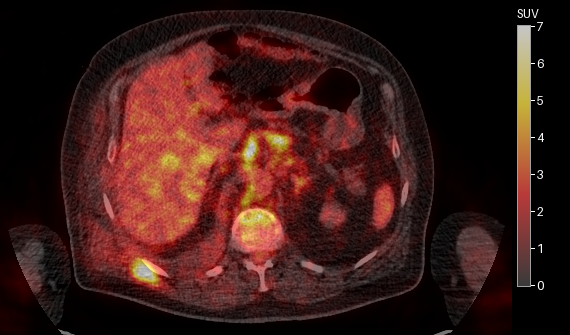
[18F]FDG PET/CT, axial slice; fused image.
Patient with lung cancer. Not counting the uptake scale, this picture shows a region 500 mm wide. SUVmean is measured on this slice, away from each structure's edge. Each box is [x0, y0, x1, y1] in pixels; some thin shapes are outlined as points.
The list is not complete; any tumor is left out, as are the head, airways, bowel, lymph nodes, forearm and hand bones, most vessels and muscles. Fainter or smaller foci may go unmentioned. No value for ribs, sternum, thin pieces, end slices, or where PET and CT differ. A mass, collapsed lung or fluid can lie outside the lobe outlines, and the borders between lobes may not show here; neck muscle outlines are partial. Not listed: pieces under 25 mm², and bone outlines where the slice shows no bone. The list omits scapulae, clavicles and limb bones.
Abdomen.
[{"structure": "left adrenal gland", "location": "[291, 173, 314, 194]"}, {"structure": "right adrenal gland", "location": "[206, 166, 222, 191]"}, {"structure": "left kidney", "location": "[320, 204, 344, 226]"}, {"structure": "liver", "location": "[117, 41, 245, 243]", "uptake": "SUVmean 2.7"}, {"structure": "pancreas", "location": "[345, 170, 362, 191]"}, {"structure": "spleen", "location": "[371, 184, 393, 229]", "uptake": "SUVmean 2.7"}, {"structure": "stomach", "location": "[266, 67, 364, 151]", "uptake": "SUVmean 0.9"}, {"structure": "aorta", "location": "[249, 172, 273, 197]", "uptake": "SUVmean 2.5"}, {"structure": "inferior vena cava", "location": "[215, 150, 234, 162]"}, {"structure": "portal and splenic vein", "location": "[324, 164, 340, 180] and [200, 115, 207, 120]"}, {"structure": "left deep back muscles", "location": "[269, 264, 333, 299]", "uptake": "SUVmean 0.6"}, {"structure": "right deep back muscles", "location": "[186, 269, 256, 303]", "uptake": "SUVmean 1.0"}, {"structure": "vertebrae (parts of two levels)", "location": "[232, 208, 281, 245] and [245, 261, 272, 291]"}, {"structure": "right ribs", "location": "[107, 140, 114, 162] and [104, 195, 113, 219] and [143, 260, 170, 277] and [208, 266, 222, 276]"}, {"structure": "left ribs", "location": "[392, 138, 399, 157] and [401, 183, 407, 206] and [354, 252, 374, 268] and [301, 261, 320, 271]"}]
There is a focus of increased uptake in the spine (peak SUV 6.4 in this picture), at [240, 210, 273, 228]. There is a focus of increased uptake in the spine (peak SUV 4.5 in this picture), at [242, 233, 248, 239].
There is also increased uptake at [242, 135, 257, 170] (peak above SUV 7, the top of the scale), outside the named organs. Uptake is also increased at [132, 259, 157, 283], [267, 134, 287, 150] and [242, 184, 253, 206] (highest among them: peak above SUV 7, the top of the scale).